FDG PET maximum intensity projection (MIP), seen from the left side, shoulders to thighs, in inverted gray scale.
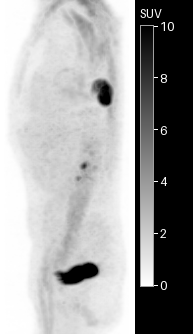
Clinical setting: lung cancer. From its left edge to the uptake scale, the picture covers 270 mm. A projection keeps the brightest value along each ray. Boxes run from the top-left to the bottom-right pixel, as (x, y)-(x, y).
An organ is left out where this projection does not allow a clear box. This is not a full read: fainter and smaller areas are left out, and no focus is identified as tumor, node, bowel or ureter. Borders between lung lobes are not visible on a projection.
Heart (21, 68)-(82, 124): peak SUV 2.5 in this picture. Urinary bladder (47, 257)-(104, 288): peak over SUV 10, where the scale ends. Kidney region (62, 132)-(105, 208): peak SUV 8.4 in this picture.
An area of increased uptake lies at the level of the chest, covering (89, 77)-(114, 108); peak over SUV 10, where the scale ends. Increased uptake at the level of the chest covers (70, 9)-(109, 63) (peak SUV 4.7 in this picture). A focus of increased uptake lies at the level of the lower neck, at (75, 0)-(79, 5); peak SUV 4.4 in this picture. Focal uptake at the level of the lower neck, at (45, 0)-(65, 15): peak SUV 3.9 in this picture. Increased uptake at the level of the chest covers (106, 44)-(115, 88) (peak SUV 3.2 in this picture). Focal uptake at the level of the lower neck or upper chest, at (64, 14)-(73, 24): peak SUV 3.0 in this picture.